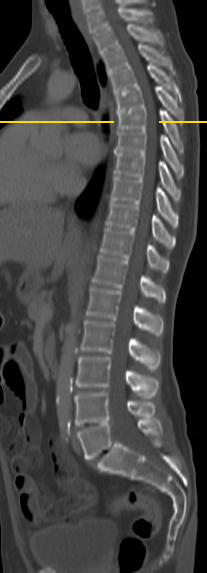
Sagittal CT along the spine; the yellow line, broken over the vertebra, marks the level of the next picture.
The line crosses the T6 vertebral body.
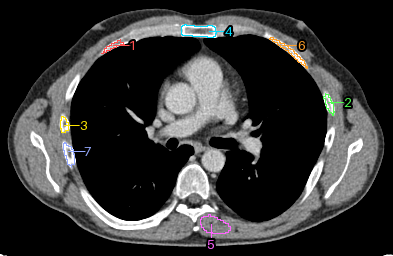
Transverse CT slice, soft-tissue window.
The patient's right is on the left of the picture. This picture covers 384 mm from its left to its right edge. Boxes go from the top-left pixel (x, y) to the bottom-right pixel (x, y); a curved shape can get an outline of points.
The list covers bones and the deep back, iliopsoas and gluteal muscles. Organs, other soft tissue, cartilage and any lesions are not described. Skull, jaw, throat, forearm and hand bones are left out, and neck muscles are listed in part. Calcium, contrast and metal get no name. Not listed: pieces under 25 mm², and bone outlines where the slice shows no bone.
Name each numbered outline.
1: right 3rd rib
2: left 4th rib
3: right 5th rib
4: sternum
5: left deep back muscles
6: left 3rd rib
7: right 6th rib
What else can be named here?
T6 vertebra: (177, 165) to (208, 198) and (177, 205) to (214, 221)
Left 5th rib: (325, 128) to (333, 150)
Left 6th rib: (301, 162) to (322, 201)
Right 4th rib: (66, 76) to (79, 99)
Right 7th rib: outline (83, 193) (106, 213) (126, 222) (148, 219) (176, 201) (155, 225) (118, 229) (92, 210)
Left scapula: (326, 139) to (362, 196)
Right scapula: (31, 132) to (58, 190)
Right deep back muscles: (161, 214) to (190, 233)